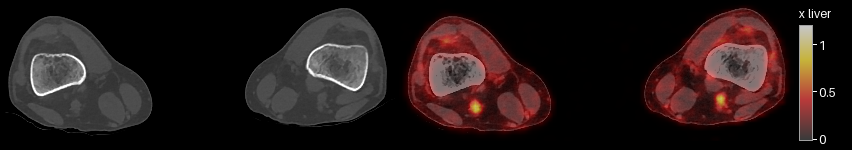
[18F]FDG PET/CT, transverse slice (bone window); left: CT; right: fused PET/CT.
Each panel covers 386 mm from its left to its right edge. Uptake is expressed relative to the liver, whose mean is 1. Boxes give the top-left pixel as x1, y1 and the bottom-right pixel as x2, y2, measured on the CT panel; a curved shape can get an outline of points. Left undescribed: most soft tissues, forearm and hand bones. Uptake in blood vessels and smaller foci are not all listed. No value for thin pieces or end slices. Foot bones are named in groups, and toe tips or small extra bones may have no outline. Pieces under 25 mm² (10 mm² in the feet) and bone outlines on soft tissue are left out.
The slice passes through the thighs.
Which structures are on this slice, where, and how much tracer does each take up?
Anatomy and uptake:
- Left femur: x1=305 y1=41 x2=369 y2=90; mean uptake 0.1 times the liver's
- Right femur: x1=29 y1=51 x2=86 y2=95; mean uptake 0.1 times the liver's